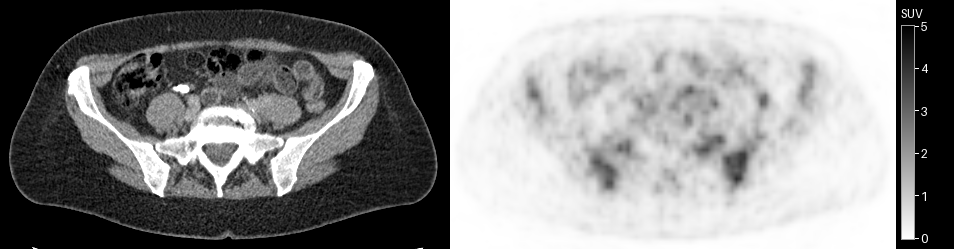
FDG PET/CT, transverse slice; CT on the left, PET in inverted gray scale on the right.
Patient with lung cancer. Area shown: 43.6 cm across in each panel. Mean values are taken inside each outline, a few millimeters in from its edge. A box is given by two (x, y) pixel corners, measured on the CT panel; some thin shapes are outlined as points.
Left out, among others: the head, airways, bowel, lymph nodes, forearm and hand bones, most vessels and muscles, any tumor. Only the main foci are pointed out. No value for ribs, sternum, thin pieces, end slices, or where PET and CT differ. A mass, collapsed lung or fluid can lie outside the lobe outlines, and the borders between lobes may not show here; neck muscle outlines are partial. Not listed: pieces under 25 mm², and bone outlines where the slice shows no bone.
Pelvic level.
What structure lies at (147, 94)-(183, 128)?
Right psoas muscle, mean SUV 0.8.
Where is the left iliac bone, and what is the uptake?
Outline (355, 60) (363, 60) (372, 69) (362, 98) (348, 115) (330, 125) (306, 148) (295, 169) (291, 188) (278, 195) (270, 160) (283, 150) (287, 140) (319, 131) (344, 107) (352, 88); mean SUV 2.6.
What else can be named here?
Right paraspinal muscles: (170, 169)-(214, 198); mean SUV 0.8
Sacrum: outline (198, 123) (254, 128) (256, 134) (280, 137) (283, 144) (264, 151) (254, 162) (243, 156) (218, 188) (212, 174) (199, 159) (181, 164) (174, 155) (155, 148) (156, 142) (185, 137); mean SUV 1.7
Left gluteus medius: outline (370, 88) (376, 92) (376, 107) (359, 141) (322, 164) (303, 170) (301, 166) (313, 145) (352, 114); mean SUV 0.8
Right iliac bone: outline (81, 65) (88, 65) (89, 88) (100, 113) (124, 136) (149, 143) (155, 155) (169, 166) (163, 196) (152, 192) (132, 149) (114, 131) (87, 115) (75, 94) (69, 93) (70, 74); mean SUV 2.3
Right iliac artery: (188, 95)-(199, 105)
Left iliacus muscle: outline (349, 82) (348, 98) (336, 115) (314, 130) (293, 135) (293, 129) (331, 108); mean SUV 0.9
Right iliac vein: (184, 106)-(197, 121)
Left iliac vein: (236, 105)-(260, 119)
Vertebra: (203, 108)-(252, 121)
Right iliacus muscle: outline (101, 108) (116, 119) (134, 126) (148, 138) (138, 139) (126, 135) (104, 116)
Left psoas muscle: (263, 96)-(299, 124); mean SUV 0.9
Left gluteus maximus: (300, 163)-(336, 184); mean SUV 0.4
Left iliac artery: (249, 96)-(272, 110)
Right gluteus maximus: (106, 165)-(142, 187); mean SUV 0.8
Left paraspinal muscles: (227, 168)-(269, 198); mean SUV 0.7
Right gluteus medius: outline (75, 109) (103, 126) (122, 143) (137, 160) (140, 170) (133, 170) (87, 144) (73, 121); mean SUV 0.8